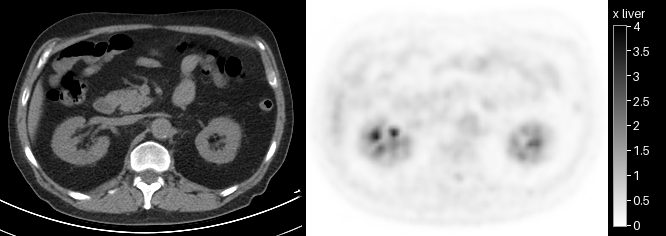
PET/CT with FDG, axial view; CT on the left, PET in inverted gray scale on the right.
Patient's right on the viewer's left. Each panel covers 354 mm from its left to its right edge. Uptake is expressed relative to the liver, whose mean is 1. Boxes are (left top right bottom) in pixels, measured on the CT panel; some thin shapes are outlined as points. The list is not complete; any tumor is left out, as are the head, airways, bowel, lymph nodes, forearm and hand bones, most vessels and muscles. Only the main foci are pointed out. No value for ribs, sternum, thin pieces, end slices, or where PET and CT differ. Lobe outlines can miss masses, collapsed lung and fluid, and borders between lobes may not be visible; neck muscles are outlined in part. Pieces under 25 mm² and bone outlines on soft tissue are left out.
Abdomen.
Left kidney (195 116 241 163): mean uptake 1.3 times the liver's. The right kidney is at (51 116 109 164), mean uptake 1.4 times the liver's. Liver, (28 82 42 137), mean uptake on this slice 0.7 times the whole liver's mean. Pancreas, (114 88 150 112), mean uptake 0.5 times the liver's. Aorta, (151 118 170 138), mean uptake 0.8 times the liver's. The inferior vena cava is at (120 115 138 124). Left deep back muscles, (153 187 212 210), mean uptake 0.3 times the liver's. Right deep back muscles (92 188 141 211): mean uptake 0.3 times the liver's. Vertebrae (parts of two levels) at (131 142 169 169) and (134 178 139 184) and (159 178 163 183) and (137 182 159 208). The right ribs are at (22 90 27 105) and (26 147 36 165) and (109 187 120 193) and (70 192 88 199). The left ribs are at (266 142 275 159) and (221 187 236 195).
On PET there is increased uptake at (223 140 232 146), in or next to the left kidney (peak uptake 2.4 times the liver's mean). Increased uptake in or close to the right kidney lies at (63 129 74 141), (72 146 77 151) and (84 129 91 138); highest among them: peak uptake 3.5 times the liver's mean.